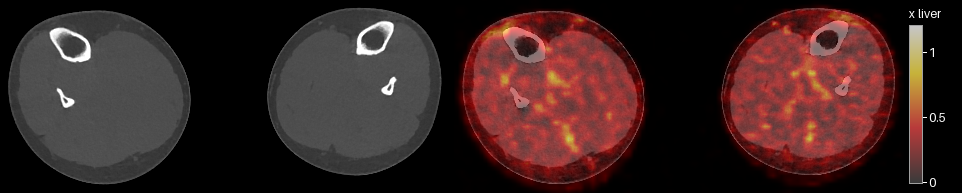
PET/CT with FDG, transverse slice (bone window); CT on the left, PET fused with CT on the right.
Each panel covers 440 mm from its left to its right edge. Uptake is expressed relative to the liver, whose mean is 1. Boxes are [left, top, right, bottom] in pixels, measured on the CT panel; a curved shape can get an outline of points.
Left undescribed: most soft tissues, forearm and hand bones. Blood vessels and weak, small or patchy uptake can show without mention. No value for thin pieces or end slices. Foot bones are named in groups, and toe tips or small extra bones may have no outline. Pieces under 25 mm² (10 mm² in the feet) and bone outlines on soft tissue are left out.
The slice passes through the lower legs.
Structures:
- Left fibula: [381, 77, 396, 96]
- Right fibula: [56, 87, 75, 108]
- Left tibia: [355, 20, 394, 56]; mean uptake 0.1 times the liver's
- Right tibia: [50, 26, 92, 62]; mean uptake 0.1 times the liver's